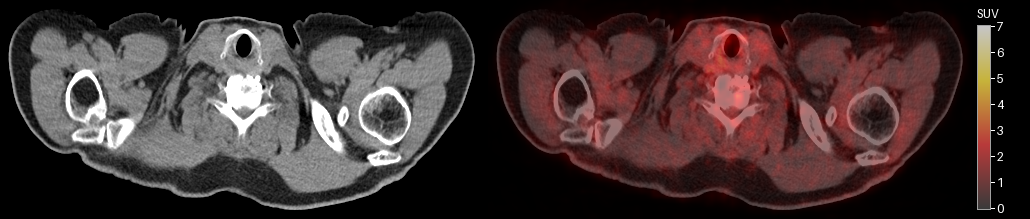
18F-FDG PET/CT, axial view; left: CT; right: fused PET/CT.
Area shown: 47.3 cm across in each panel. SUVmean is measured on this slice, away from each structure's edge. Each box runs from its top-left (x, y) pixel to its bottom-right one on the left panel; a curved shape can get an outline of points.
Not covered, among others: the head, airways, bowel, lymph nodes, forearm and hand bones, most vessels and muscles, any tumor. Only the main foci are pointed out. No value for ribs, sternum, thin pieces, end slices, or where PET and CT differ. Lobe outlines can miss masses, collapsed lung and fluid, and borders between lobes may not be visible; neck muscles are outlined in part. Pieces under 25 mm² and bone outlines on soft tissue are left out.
Level of the lower cervical spine.
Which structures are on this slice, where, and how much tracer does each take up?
[{"structure": "left thyroid lobe", "location": "(264, 54) to (268, 65)"}, {"structure": "left deep back muscles (part)", "location": "(249, 118) to (276, 154)", "uptake": "SUVmean 1.5"}, {"structure": "right deep back muscles (part)", "location": "(200, 115) to (233, 147)", "uptake": "SUVmean 1.2"}, {"structure": "left clavicle", "location": "(311, 100) to (343, 150)", "uptake": "SUVmean 0.9"}, {"structure": "right clavicle", "location": "(106, 119) to (137, 147)", "uptake": "SUVmean 0.9"}, {"structure": "left humerus", "location": "(359, 86) to (410, 145)", "uptake": "SUVmean 0.5"}, {"structure": "right humerus", "location": "(65, 69) to (105, 125)", "uptake": "SUVmean 0.5"}, {"structure": "left scapula", "location": "(369, 149) to (399, 165) and (337, 108) to (347, 134)", "uptake": "SUVmean 0.8"}, {"structure": "right scapula", "location": "(72, 121) to (105, 143)", "uptake": "SUVmean 0.7"}, {"structure": "cervical vertebrae (parts of two levels)", "location": "(225, 75) to (262, 105) and outline (228, 94) (236, 101) (236, 107) (231, 105) (230, 108) (241, 120) (250, 117) (265, 104) (274, 104) (274, 108) (265, 114) (258, 114) (240, 133) (237, 124) (208, 100) (227, 104) and (249, 98) to (259, 107)", "uptake": "SUVmean 1.6"}]